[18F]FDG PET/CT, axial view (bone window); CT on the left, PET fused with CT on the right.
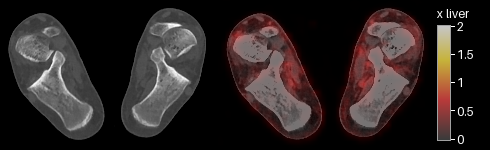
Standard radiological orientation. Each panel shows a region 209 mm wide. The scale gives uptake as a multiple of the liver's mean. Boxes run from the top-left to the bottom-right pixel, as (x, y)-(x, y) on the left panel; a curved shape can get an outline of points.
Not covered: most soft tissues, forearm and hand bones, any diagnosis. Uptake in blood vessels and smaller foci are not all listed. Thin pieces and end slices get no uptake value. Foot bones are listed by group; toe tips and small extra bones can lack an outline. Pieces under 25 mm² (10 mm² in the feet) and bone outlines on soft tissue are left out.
The slice passes through the ankles or feet.
Structures:
- Left tarsal bones: (133, 22)-(196, 127); mean uptake 0.1 times the liver's
- Right tarsal bones: (16, 26)-(92, 130); mean uptake 0.1 times the liver's